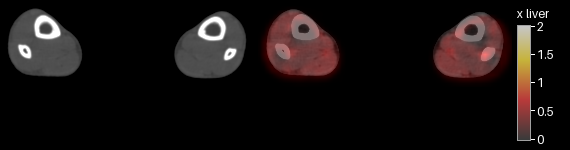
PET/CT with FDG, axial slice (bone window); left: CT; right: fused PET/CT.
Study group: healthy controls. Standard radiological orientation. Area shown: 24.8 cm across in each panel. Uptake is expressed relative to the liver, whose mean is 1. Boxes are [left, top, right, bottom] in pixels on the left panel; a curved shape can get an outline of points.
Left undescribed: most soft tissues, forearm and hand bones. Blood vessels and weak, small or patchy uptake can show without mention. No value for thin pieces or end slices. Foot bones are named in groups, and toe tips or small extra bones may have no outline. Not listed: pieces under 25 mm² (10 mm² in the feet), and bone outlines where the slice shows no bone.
Lower legs.
Anatomy and uptake:
Left fibula: [223, 47, 236, 60]
Right fibula: [17, 43, 31, 58]
Left tibia: [197, 16, 226, 41]; mean uptake 0.2 times the liver's
Right tibia: [33, 14, 60, 40]; mean uptake 0.1 times the liver's